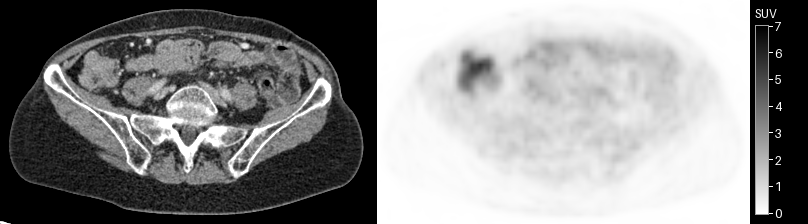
PET/CT with FDG, axial slice; left: CT; right: PET, darker meaning more uptake.
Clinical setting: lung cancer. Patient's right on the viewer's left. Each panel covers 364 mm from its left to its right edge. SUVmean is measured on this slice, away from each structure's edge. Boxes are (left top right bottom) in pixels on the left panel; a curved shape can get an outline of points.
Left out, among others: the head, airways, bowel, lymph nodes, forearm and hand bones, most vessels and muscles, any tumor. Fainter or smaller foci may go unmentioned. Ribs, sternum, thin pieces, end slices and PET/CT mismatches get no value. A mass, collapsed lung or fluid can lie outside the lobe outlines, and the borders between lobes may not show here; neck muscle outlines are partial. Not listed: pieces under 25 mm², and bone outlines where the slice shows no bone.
Pelvis.
Structures:
- Left iliac artery: (221 88 233 102)
- Right iliac artery: (151 78 165 93)
- Left iliac vein: (203 83 225 105)
- Right iliac vein: (154 88 166 99)
- Left paraspinal muscles: (192 154 225 182); mean SUV 0.7
- Right paraspinal muscles: (151 149 180 181); mean SUV 0.8
- Right gluteus maximus: (95 151 125 168)
- Left gluteus medius: outline 317,108 325,109 325,119 316,133 268,161 257,162 260,152 274,138; mean SUV 0.7
- Right gluteus medius: outline 49,89 59,92 99,122 116,138 119,153 95,144 67,124 50,102; mean SUV 0.8
- Left iliacus muscle: outline 303,95 305,97 302,104 287,116 266,124 257,124 267,111 294,102; mean SUV 1.0
- Left psoas muscle: (231 83 256 108); mean SUV 0.9
- Right psoas muscle: (123 77 151 102); mean SUV 0.9
- Right iliacus muscle: outline 75,86 90,94 106,98 110,103 126,110 110,110 87,101 78,93
- Left iliac bone: outline 318,77 330,83 328,101 295,117 278,130 254,155 248,170 235,178 227,163 254,129 280,122 296,111 311,93; mean SUV 1.0
- Right iliac bone: outline 50,63 59,65 65,81 84,100 104,111 125,115 131,133 150,154 145,173 137,173 129,165 123,146 102,119 47,84 44,71; mean SUV 1.0
- Sacrum: outline 132,114 158,117 176,114 189,120 208,118 212,125 243,128 246,133 242,139 225,147 201,142 190,168 187,168 176,142 164,139 154,144 132,127; mean SUV 1.2
- Vertebra: (166 86 216 114); mean SUV 1.4
There is also increased uptake at (87 60 113 82) (SUV up to 5.5 here), outside the named organs.